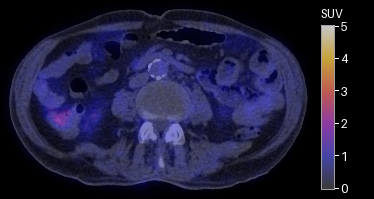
18F-FDG PET/CT, axial view; fused image.
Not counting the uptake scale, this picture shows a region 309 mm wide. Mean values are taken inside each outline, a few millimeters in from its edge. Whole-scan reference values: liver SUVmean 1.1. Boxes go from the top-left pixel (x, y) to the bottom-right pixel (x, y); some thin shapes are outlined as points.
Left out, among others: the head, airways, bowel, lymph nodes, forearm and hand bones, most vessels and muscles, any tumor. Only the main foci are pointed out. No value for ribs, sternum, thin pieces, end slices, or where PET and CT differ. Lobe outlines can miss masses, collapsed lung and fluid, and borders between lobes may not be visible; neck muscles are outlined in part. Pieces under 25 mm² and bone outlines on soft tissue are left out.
The slice passes through the abdomen.
Outlined structures:
Aorta: (148, 60) to (167, 78); SUVmean 0.8, below the liver
Inferior vena cava: (129, 73) to (147, 87)
Left deep back muscles: (168, 144) to (219, 178); SUVmean 0.5
Right deep back muscles: (97, 140) to (155, 178); SUVmean 0.4
Left psoas: (193, 88) to (210, 123); SUVmean 0.6
Right psoas: (113, 90) to (133, 119); SUVmean 0.7
Vertebrae (parts of two levels): (145, 113) to (164, 118) and (166, 116) to (176, 118) and (139, 120) to (150, 143) and (173, 124) to (184, 144) and (143, 128) to (155, 139) and (166, 128) to (176, 143)